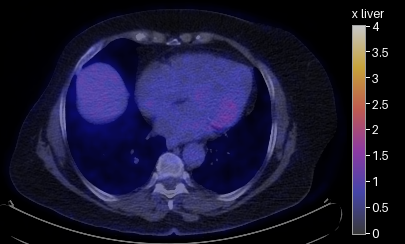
18F-FDG PET/CT, axial slice; fused image.
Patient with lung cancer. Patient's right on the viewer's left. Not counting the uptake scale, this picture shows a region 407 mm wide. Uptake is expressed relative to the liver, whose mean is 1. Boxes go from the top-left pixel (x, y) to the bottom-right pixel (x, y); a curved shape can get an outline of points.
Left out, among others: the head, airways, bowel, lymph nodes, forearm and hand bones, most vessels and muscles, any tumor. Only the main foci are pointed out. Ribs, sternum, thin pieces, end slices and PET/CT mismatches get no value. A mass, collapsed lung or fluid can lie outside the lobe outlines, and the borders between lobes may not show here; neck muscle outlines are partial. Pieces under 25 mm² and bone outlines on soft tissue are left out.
Lower chest and upper abdomen.
| Structure | Location | Uptake |
|---|---|---|
| liver | (76, 62) to (127, 122) | here 0.9 times the whole liver's mean |
| lower lobe of the left lung | (194, 111) to (270, 192) | about 0.3 x liver |
| lower lobe of the right lung | (66, 79) to (165, 193) | about 0.4 x liver |
| middle lobe of the right lung | (89, 39) to (135, 88) | about 0.2 x liver |
| upper lobe of the left lung | (254, 69) to (270, 110) | - |
| heart muscle | outline (229, 63) (243, 65) (249, 70) (252, 78) (251, 92) (238, 119) (226, 128) (211, 132) (206, 127) (225, 120) (238, 104) (246, 86) (245, 73) (241, 69) (229, 69) (219, 74) (202, 90) (185, 99) (182, 94) (210, 70) | about 0.7 x liver |
| left atrium | (156, 104) to (205, 139) | about 0.7 x liver |
| right atrium | (135, 69) to (177, 115) | about 0.7 x liver |
| left ventricle | (185, 69) to (245, 126) | about 0.8 x liver |
| right ventricle | (158, 53) to (230, 95) | about 0.7 x liver |
| aorta | (182, 143) to (204, 166) | about 0.8 x liver |
| left paraspinal muscles | (175, 196) to (212, 212) | about 0.3 x liver |
| right paraspinal muscles | (127, 196) to (165, 215) | about 0.4 x liver |
| sternum | (170, 40) to (179, 44) | - |
| vertebrae (parts of three levels) | (158, 153) to (181, 168) and (158, 167) to (182, 178) and (153, 187) to (187, 197) and (168, 200) to (171, 208) | - |
| right ribs | (76, 46) to (100, 68) and (60, 100) to (65, 138) and (147, 173) to (157, 187) and (85, 181) to (117, 201) | - |
| left ribs | (262, 72) to (273, 98) and (267, 125) to (275, 157) and (183, 172) to (189, 183) and (217, 187) to (246, 200) | - |